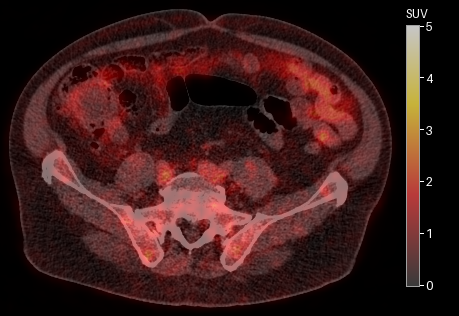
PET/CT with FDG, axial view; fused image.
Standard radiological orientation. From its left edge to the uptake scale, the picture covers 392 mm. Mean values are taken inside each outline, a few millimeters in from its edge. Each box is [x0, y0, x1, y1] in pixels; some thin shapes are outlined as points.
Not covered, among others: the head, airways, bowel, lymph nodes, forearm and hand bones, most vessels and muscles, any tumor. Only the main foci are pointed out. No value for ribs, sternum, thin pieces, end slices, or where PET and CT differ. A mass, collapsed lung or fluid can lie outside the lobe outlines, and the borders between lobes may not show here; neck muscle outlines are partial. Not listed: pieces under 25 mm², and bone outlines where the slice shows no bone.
Pelvis.
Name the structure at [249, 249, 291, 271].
Left gluteus maximus, SUVmean 0.5.
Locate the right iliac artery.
At [155, 159, 168, 169].
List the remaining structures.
Left psoas: [231, 158, 273, 197]; SUVmean 0.8
Vertebra: [182, 173, 194, 175]
Left iliacus: outline 322,176 318,189 304,201 279,211 265,212 260,209; SUVmean 0.6
Right deep back muscles: [162, 244, 185, 274]; SUVmean 0.9
Right iliopsoas: [80, 153, 154, 201]; SUVmean 0.8
Right ilium: outline 55,148 64,153 80,183 91,192 106,201 131,208 156,235 162,249 161,260 154,266 143,263 125,225 107,206 53,175 50,183 43,178 43,159; SUVmean 1.3
Right gluteus maximus: [80, 230, 131, 268]; SUVmean 0.6
Left ilium: outline 331,172 338,172 347,184 347,194 341,204 337,206 326,201 272,221 259,233 236,268 229,271 223,266 220,256 226,238 236,235 257,213 279,215 298,207 312,197; SUVmean 1.3
Left iliac artery: [220, 159, 234, 174]
Right gluteus medius: outline 55,184 65,185 110,213 124,227 127,237 115,237 69,211 55,194; SUVmean 0.6
Right iliac vein: [155, 168, 171, 184]
Left iliac vein: [198, 161, 224, 183]; SUVmean 1.6
Left gluteus medius: [258, 202, 331, 248]; SUVmean 0.7
Sacrum: [135, 187, 250, 254]; SUVmean 1.2
Left deep back muscles: [195, 245, 217, 275]; SUVmean 0.8